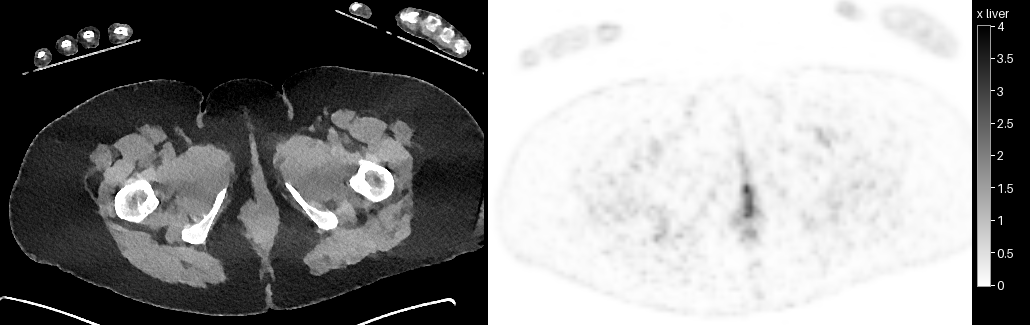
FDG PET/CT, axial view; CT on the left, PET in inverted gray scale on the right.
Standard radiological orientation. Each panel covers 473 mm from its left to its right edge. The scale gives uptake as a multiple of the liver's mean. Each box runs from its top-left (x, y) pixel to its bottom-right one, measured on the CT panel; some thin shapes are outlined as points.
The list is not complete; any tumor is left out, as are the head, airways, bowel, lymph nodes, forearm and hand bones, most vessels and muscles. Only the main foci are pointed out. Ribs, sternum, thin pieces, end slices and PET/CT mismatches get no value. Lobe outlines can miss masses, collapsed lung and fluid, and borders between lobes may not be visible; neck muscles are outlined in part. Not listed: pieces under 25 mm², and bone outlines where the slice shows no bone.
The slice passes through the pelvis.
On this slice:
- Left gluteus maximus: (312, 206) to (408, 271); mean uptake 0.2 times the liver's
- Right gluteus maximus: (110, 226) to (220, 283); mean uptake 0.2 times the liver's
- Left inferior pubic (ischiopubic) ramus and ischium: outline (287, 183) (317, 211) (332, 212) (338, 224) (330, 230) (317, 227) (291, 196); mean uptake 0.5 times the liver's
- Right inferior pubic (ischiopubic) ramus and ischium: outline (224, 189) (223, 199) (213, 215) (203, 242) (190, 244) (182, 239) (182, 231) (200, 223) (210, 213) (217, 195); mean uptake 0.5 times the liver's
- Left femur: (351, 160) to (395, 202); mean uptake 0.4 times the liver's
- Right femur: (115, 180) to (158, 222); mean uptake 0.4 times the liver's
There is increased uptake outside the named organs at (256, 185) to (264, 216) (peak uptake 3.0 times the liver's mean).